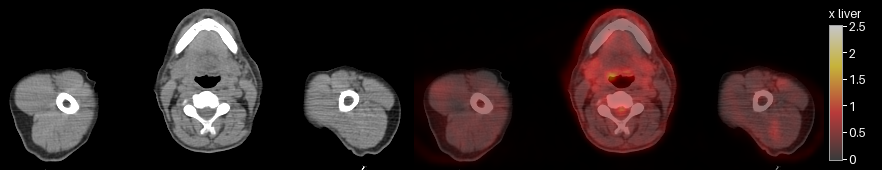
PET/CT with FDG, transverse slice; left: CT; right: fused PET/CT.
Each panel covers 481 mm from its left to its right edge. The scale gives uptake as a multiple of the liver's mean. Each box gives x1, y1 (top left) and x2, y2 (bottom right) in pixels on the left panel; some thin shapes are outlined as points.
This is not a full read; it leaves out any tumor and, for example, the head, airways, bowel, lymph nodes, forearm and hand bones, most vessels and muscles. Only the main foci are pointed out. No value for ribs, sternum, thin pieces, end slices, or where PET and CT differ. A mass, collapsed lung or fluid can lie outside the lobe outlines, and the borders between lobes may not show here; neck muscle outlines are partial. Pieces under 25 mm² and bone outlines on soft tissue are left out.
Level of the middle cervical spine.
The left humerus is at x1=339 y1=90 x2=358 y2=111, mean uptake 0.3 times the liver's. Right humerus, x1=57 y1=93 x2=77 y2=113, mean uptake 0.4 times the liver's. The cervical vertebrae (parts of two levels) are at x1=194 y1=91 x2=214 y2=106 and x1=213 y1=97 x2=228 y2=109 and x1=185 y1=105 x2=194 y2=110 and outline 185,108 193,110 200,118 206,121 211,119 218,110 226,109 227,111 218,115 211,122 214,133 210,131 201,133 204,125 197,118 188,115 184,110.